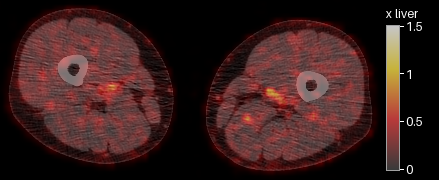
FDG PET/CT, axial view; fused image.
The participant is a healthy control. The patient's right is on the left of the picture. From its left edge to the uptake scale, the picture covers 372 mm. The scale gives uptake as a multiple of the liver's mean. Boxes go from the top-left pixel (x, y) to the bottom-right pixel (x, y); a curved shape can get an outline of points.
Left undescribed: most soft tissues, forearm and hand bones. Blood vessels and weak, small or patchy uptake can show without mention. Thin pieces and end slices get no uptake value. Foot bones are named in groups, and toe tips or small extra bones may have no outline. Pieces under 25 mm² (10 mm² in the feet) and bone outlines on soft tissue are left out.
Thigh level.
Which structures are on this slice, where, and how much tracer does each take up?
The left femur is at (296, 70) to (328, 101), mean uptake 0.1 times the liver's. The right femur is at (58, 54) to (87, 85), mean uptake 0.1 times the liver's.